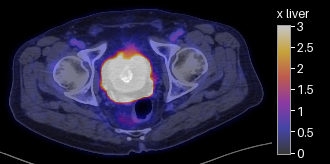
[18F]FDG PET/CT, axial view; PET fused with CT.
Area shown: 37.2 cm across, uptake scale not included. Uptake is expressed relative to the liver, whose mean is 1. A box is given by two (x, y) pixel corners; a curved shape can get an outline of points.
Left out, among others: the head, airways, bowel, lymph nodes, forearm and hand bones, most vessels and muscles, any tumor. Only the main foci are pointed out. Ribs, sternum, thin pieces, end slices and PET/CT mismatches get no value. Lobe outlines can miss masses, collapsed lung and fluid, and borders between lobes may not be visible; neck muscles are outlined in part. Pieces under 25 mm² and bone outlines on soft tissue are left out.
The slice passes through the pelvis.
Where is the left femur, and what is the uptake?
At (171, 47)-(207, 82); mean uptake 0.1 times the liver's.
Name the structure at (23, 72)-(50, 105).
Right gluteus medius, mean uptake 0.2 times the liver's.
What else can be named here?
Left femoral artery: (177, 28)-(183, 35)
Right iliopsoas: (50, 42)-(70, 52); mean uptake 0.2 times the liver's
Left femoral vein: (169, 33)-(177, 41)
Left gluteus minimus: outline (218, 56) (220, 57) (219, 75) (208, 87) (201, 91) (202, 84) (212, 74)
Right femoral artery: (70, 38)-(76, 44)
Right femoral vein: (77, 41)-(85, 47)
Left gluteus maximus: outline (239, 86) (244, 88) (243, 97) (228, 108) (168, 136) (160, 138) (152, 136) (154, 130) (169, 116) (187, 107) (220, 99); mean uptake 0.2 times the liver's
Coccyx or lowest sacrum: (115, 128)-(151, 139)
Urinary bladder: (109, 50)-(147, 91); peak above 3 times the liver's mean, the top of the scale
Left gluteus medius: (209, 64)-(234, 97); mean uptake 0.2 times the liver's
Right gluteus minimus: outline (41, 78) (48, 88) (61, 93) (65, 99) (58, 99) (43, 90) (39, 83)
Left hip bone around the acetabulum: outline (150, 41) (179, 46) (180, 51) (170, 58) (170, 63) (172, 62) (179, 77) (194, 80) (197, 86) (167, 101) (169, 91) (167, 67) (165, 60) (155, 51); mean uptake 0.4 times the liver's
Right gluteus maximus: outline (27, 100) (47, 111) (90, 118) (112, 130) (119, 138) (115, 142) (109, 142) (35, 120) (25, 110) (24, 105); mean uptake 0.2 times the liver's
Left iliopsoas: (186, 31)-(205, 44); mean uptake 0.3 times the liver's
Right hip bone around the acetabulum: outline (102, 44) (106, 44) (106, 47) (95, 62) (92, 76) (92, 92) (97, 104) (69, 98) (65, 92) (79, 86) (85, 76) (85, 62) (81, 63) (76, 57) (77, 54) (80, 50) (96, 48); mean uptake 0.4 times the liver's
Right femur: (53, 55)-(88, 90); mean uptake 0.2 times the liver's
On PET there is increased uptake at (101, 52)-(153, 102), in or next to the urinary bladder (peak above 3 times the liver's mean, the top of the scale). The bladder's area of uptake on PET is larger than its outline on the CT.